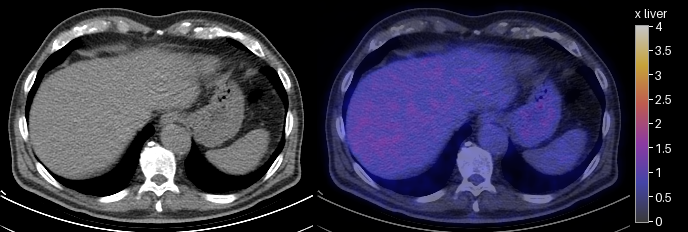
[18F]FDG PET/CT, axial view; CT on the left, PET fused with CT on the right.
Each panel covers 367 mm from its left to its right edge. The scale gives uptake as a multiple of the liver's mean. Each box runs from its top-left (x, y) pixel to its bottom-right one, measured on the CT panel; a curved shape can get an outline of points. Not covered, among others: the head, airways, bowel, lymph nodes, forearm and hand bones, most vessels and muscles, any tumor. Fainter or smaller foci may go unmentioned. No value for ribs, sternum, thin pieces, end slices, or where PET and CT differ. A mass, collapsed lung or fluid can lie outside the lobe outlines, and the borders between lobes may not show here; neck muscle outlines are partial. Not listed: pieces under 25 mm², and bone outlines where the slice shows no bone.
Level of the lung bases and upper abdomen.
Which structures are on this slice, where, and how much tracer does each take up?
Structures:
- Liver: (29, 50) to (188, 178); here 1.0 times the whole liver's mean
- Left lower lobe: outline (283, 138) (282, 149) (269, 168) (246, 187) (206, 191) (189, 178) (185, 169) (185, 160) (193, 143) (201, 159) (210, 168) (229, 177) (246, 177) (267, 163) and outline (263, 68) (273, 69) (278, 75) (286, 92) (287, 108) (274, 82) (263, 71); mean uptake 0.2 times the liver's
- Right lower lobe: outline (147, 125) (151, 125) (154, 130) (142, 142) (128, 181) (113, 194) (85, 194) (64, 185) (55, 177) (88, 180) (110, 173) (124, 159) and (25, 69) to (45, 113); mean uptake 0.4 times the liver's
- Right middle lobe: outline (73, 40) (78, 40) (79, 44) (71, 49) (60, 62) (47, 69) (41, 68) (51, 55)
- Left upper lobe: (229, 40) to (245, 48)
- Spleen: (206, 128) to (269, 173); mean uptake 0.7 times the liver's
- Stomach: (188, 77) to (243, 146); mean uptake 0.9 times the liver's
- Aorta: (161, 125) to (191, 154); mean uptake 0.7 times the liver's
- Inferior vena cava: (130, 114) to (147, 128)
- Left deep back muscles: (163, 193) to (204, 211); mean uptake 0.3 times the liver's
- Right deep back muscles: (118, 194) to (154, 209); mean uptake 0.3 times the liver's
- Vertebrae (parts of two levels): (138, 147) to (178, 197) and (156, 202) to (160, 210); mean uptake 0.6 times the liver's
- Right ribs: (52, 46) to (58, 50) and (24, 71) to (35, 92) and (19, 117) to (27, 140) and (37, 164) to (59, 187) and (101, 190) to (127, 201)
- Left ribs: (248, 42) to (263, 56) and (278, 69) to (289, 90) and (285, 113) to (292, 135) and (265, 156) to (281, 179) and (204, 195) to (234, 202)